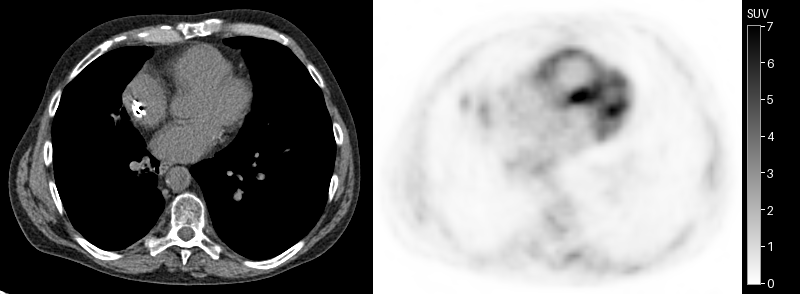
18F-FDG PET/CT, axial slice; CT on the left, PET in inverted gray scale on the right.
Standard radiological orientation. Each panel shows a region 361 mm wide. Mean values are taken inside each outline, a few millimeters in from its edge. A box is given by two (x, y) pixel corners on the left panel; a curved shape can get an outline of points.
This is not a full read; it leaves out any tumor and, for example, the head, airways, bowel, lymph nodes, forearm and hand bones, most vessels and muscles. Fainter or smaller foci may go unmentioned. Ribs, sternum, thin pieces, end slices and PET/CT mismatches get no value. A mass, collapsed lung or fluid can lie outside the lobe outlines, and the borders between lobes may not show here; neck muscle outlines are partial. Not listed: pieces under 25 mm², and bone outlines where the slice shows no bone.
Thoracic level.
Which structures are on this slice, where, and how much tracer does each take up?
The left lower lobe is at (191, 117)-(334, 258), SUVmean 0.4. Right lower lobe (69, 160)-(164, 250) and (134, 151)-(140, 158) and (57, 184)-(60, 192): SUVmean 0.3. Right middle lobe, (52, 47)-(151, 167) and (121, 109)-(125, 118), SUVmean 0.4. The left upper lobe is at (225, 37)-(328, 147), SUVmean 0.3. Right upper lobe (55, 165)-(103, 216): SUVmean 0.3. Myocardium, (194, 73)-(259, 132), SUVmean 5.0. The left atrium is at (152, 117)-(220, 161), SUVmean 1.5. The right atrium is at (123, 73)-(168, 127), SUVmean 1.4. Left ventricle (189, 93)-(239, 127): SUVmean 2.6. Right ventricle (163, 43)-(234, 92): SUVmean 2.6. Aorta, (166, 167)-(191, 190) and (169, 96)-(188, 118), SUVmean 1.5. The left deep back muscles are at (189, 251)-(237, 273), SUVmean 1.6. Right deep back muscles, (128, 250)-(179, 269), SUVmean 0.9. Sternum: (181, 23)-(208, 38). Vertebrae (parts of two levels), (151, 194)-(219, 258) and (181, 250)-(190, 263), SUVmean 1.4. Right ribs: outline (106, 42) (111, 42) (73, 78) (69, 78) (84, 57) and (49, 91)-(59, 116) and (44, 142)-(51, 166) and (51, 182)-(62, 213) and (146, 238)-(153, 246) and outline (78, 239) (88, 242) (98, 250) (108, 251) (120, 256) (111, 260) (98, 258) (89, 252). Left ribs: (280, 36)-(287, 44) and (308, 65)-(324, 87) and (334, 124)-(342, 144) and (329, 176)-(336, 201) and outline (297, 244) (301, 244) (299, 249) (276, 266) (252, 267) (245, 264) (245, 262) (270, 261).